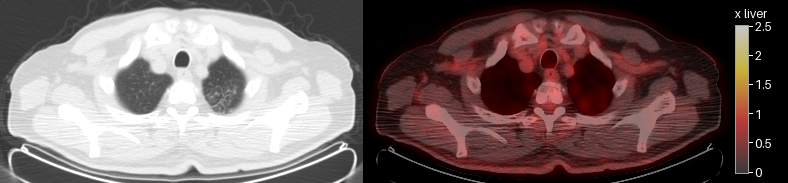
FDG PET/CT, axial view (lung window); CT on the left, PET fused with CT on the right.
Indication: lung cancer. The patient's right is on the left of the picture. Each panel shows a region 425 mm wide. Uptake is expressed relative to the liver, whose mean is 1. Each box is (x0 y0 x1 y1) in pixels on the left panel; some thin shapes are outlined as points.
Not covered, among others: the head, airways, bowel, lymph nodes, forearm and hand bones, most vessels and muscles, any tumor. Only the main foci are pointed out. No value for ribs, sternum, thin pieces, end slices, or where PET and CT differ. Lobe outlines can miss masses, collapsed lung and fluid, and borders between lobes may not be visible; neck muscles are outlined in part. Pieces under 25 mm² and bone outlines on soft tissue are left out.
Level of the thoracic inlet.
Outlined structures:
- Left upper lobe: (201 55 246 114); mean uptake 0.3 times the liver's
- Right upper lobe: (114 56 172 114); mean uptake 0.3 times the liver's
- Left thyroid lobe: (185 45 197 54)
- Right thyroid lobe: (167 44 180 55)
- Left deep back muscles: (187 120 209 144); mean uptake 0.5 times the liver's
- Right deep back muscles: (155 119 178 142); mean uptake 0.4 times the liver's
- Left clavicle: (194 25 219 44); mean uptake 0.4 times the liver's
- Right clavicle: (144 24 170 46); mean uptake 0.6 times the liver's
- Left scapula: outline 299,92 306,96 308,106 305,111 289,118 278,150 273,151 270,148 272,129 265,123 251,124; mean uptake 0.3 times the liver's
- Right scapula: outline 63,104 74,106 92,123 119,128 135,139 113,130 104,130 97,137 99,153 91,156 90,142 80,127 59,115 59,107; mean uptake 0.4 times the liver's
- Sternum: (163 20 175 32) and (188 21 197 32)
- Vertebrae (parts of two levels): (169 83 194 103) and (189 108 195 111) and outline 168,109 171,112 183,116 188,112 195,110 196,112 185,122 184,128 181,131 177,120 167,110 and (156 116 167 124) and (196 117 208 126); mean uptake 0.7 times the liver's
- Right ribs: (120 42 138 67) and (100 77 113 93) and (111 108 167 123)
- Left ribs: (223 43 243 67) and (246 80 259 96) and (200 110 247 124)